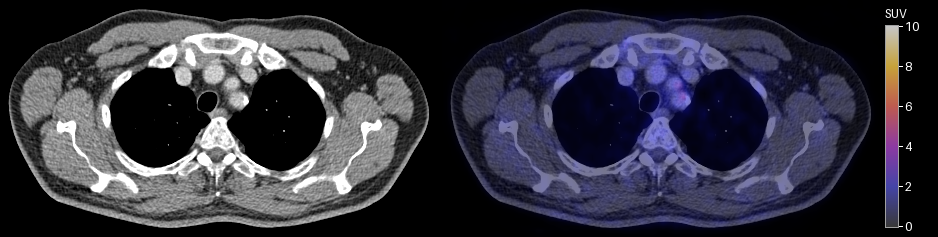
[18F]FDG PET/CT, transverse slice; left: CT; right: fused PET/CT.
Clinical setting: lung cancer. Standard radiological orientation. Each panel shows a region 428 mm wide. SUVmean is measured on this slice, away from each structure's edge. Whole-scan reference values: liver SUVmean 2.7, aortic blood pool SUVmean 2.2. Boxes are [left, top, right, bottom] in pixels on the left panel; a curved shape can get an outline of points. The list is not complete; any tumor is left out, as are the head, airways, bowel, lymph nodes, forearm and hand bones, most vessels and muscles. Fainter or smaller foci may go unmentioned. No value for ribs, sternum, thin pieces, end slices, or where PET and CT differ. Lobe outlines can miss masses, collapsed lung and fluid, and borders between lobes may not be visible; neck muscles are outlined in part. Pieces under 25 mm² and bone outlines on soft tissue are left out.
The slice passes through the chest.
Left lower lobe: [254, 158, 295, 168]. Left upper lobe, [228, 71, 324, 162], SUVmean 0.6, well below the liver. The right upper lobe is at [111, 69, 208, 165], SUVmean 0.5, well below the liver. Left deep back muscles [223, 171, 255, 196]: SUVmean 0.8. The right deep back muscles are at [177, 169, 210, 196], SUVmean 0.8. The left clavicle is at [241, 50, 253, 64]. Right clavicle at [184, 47, 195, 65]. Left scapula, outline 377,120 380,127 366,135 365,147 347,168 348,191 338,193 335,182 326,179 296,188 309,176 339,173 362,146 362,123, SUVmean 0.8. Right scapula, outline 59,121 75,123 75,143 91,165 108,174 124,173 137,189 110,179 100,191 93,190 91,185 97,179 96,174 76,151 71,135 57,129, SUVmean 0.9. The sternum is at [188, 34, 252, 53]. Vertebrae (parts of two levels) [200, 118, 233, 148] and [197, 152, 210, 161] and [223, 154, 235, 161] and [199, 160, 224, 184] and [179, 162, 198, 174] and [234, 163, 253, 176]: SUVmean 1.7. Right ribs: [148, 46, 175, 67] and [112, 72, 130, 90] and [103, 106, 110, 127] and outline 194,151 195,155 177,171 148,176 123,164 117,154 121,152 146,168 160,168. The left ribs are at [262, 48, 285, 70] and [308, 78, 324, 97] and [325, 118, 332, 136] and [236, 148, 273, 174] and [279, 158, 315, 179].